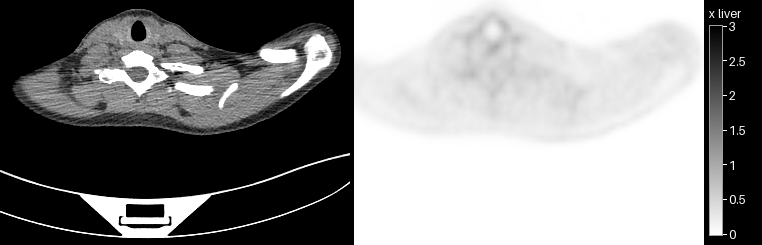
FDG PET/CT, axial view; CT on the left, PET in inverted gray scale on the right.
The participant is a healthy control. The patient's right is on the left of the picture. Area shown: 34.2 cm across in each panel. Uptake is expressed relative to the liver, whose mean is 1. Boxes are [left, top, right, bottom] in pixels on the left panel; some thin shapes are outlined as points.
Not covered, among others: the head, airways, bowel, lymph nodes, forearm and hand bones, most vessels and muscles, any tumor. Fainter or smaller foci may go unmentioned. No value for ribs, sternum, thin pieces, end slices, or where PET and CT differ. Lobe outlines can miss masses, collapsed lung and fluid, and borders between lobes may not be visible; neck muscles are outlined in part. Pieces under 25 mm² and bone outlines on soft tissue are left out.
Level of the thoracic inlet.
| Structure | Location | Uptake |
|---|---|---|
| left thyroid lobe | [155, 34, 159, 42] | - |
| right thyroid lobe | [117, 33, 124, 44] | - |
| left deep back muscles | [144, 88, 171, 110] | mean uptake 0.3 times the liver's |
| right deep back muscles | [106, 85, 134, 109] | mean uptake 0.3 times the liver's |
| left clavicle | [259, 48, 298, 62] | mean uptake 0.3 times the liver's |
| left scapula | outline 315,35 323,38 329,50 328,64 301,86 283,95 304,73 308,63 305,45 and [221, 85, 236, 104] | mean uptake 0.4 times the liver's |
| vertebrae (parts of two levels) | [123, 51, 151, 66] and outline 149,62 166,76 140,95 123,79 111,83 100,79 104,70 123,70 135,84 142,84 149,76 149,70 143,65 | mean uptake 0.6 times the liver's |
| left ribs | [161, 63, 202, 73] and [175, 83, 211, 95] | - |